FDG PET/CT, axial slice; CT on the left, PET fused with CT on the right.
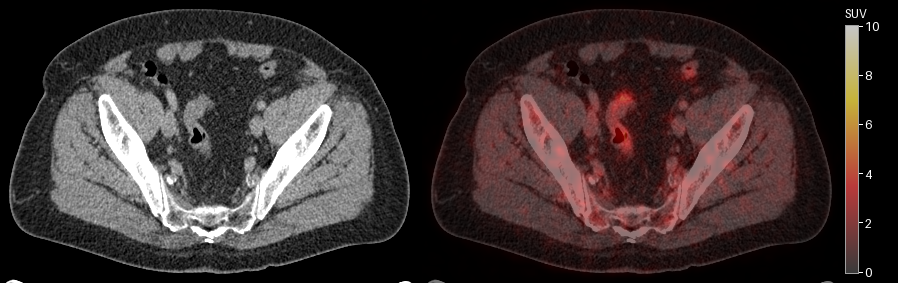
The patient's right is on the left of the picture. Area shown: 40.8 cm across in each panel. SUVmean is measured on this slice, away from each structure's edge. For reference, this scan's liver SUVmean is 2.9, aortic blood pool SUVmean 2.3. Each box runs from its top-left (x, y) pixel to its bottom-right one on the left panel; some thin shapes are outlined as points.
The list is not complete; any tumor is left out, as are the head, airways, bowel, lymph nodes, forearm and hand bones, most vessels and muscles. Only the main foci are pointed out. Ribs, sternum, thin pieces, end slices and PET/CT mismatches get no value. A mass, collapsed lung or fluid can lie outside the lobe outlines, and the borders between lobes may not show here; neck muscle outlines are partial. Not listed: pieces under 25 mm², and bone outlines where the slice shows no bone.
The slice passes through the pelvis.
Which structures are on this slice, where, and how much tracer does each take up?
| Structure | Location | Uptake |
|---|---|---|
| left iliac artery | (257, 100) to (264, 109) | - |
| right iliac artery | (165, 90) to (175, 109) | - |
| left iliac vein | (250, 114) to (263, 135) | - |
| right iliac vein | (162, 110) to (175, 136) | SUVmean 1.7, below the liver |
| left gluteus maximus | (250, 185) to (369, 244) | SUVmean 0.8 |
| right gluteus maximus | (53, 170) to (167, 242) | SUVmean 0.8 |
| left gluteus medius | (291, 110) to (367, 196) | SUVmean 1.0 |
| right gluteus medius | (54, 103) to (130, 189) | SUVmean 1.1 |
| left gluteus minimus | outline (337, 106) (347, 106) (350, 110) (340, 138) (318, 164) (305, 169) (305, 163) (324, 142) | SUVmean 1.1 |
| right gluteus minimus | outline (82, 96) (92, 100) (99, 129) (116, 161) (99, 149) (83, 124) (79, 101) | SUVmean 1.0 |
| left iliopsoas | (264, 82) to (330, 141) | SUVmean 0.9 |
| right iliopsoas | (97, 77) to (161, 136) | SUVmean 0.9 |
| left ilium | outline (321, 105) (329, 106) (330, 115) (318, 149) (287, 182) (263, 218) (259, 218) (260, 182) (273, 164) (277, 151) | SUVmean 1.5 |
| right ilium | outline (102, 94) (112, 99) (122, 118) (138, 134) (147, 159) (158, 176) (161, 205) (153, 212) (139, 183) (117, 158) (103, 135) (99, 110) | SUVmean 1.6 |
| sacrum | (162, 182) to (258, 242) | SUVmean 1.7 |